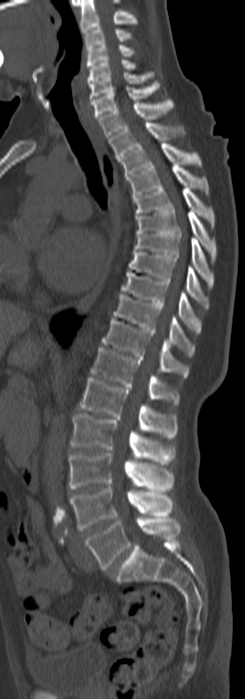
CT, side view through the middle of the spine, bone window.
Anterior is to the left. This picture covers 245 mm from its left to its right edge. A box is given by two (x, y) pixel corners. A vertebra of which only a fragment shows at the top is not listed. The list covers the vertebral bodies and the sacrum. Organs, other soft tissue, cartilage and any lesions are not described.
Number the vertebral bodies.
C2: (80, 0)-(99, 32) (only partly shown). C3: (85, 30)-(102, 46). The C4 vertebra is at (88, 48)-(107, 62). C5: (91, 64)-(109, 80). C6 at (91, 78)-(110, 94). The C7 vertebra is at (94, 95)-(115, 112). T1 at (100, 112)-(122, 133). The T2 vertebra is at (110, 130)-(135, 155). T3: (121, 151)-(148, 172). T4 at (131, 169)-(158, 194). The T5 vertebra is at (137, 191)-(169, 212). T6 at (139, 213)-(177, 233). The T7 vertebra is at (139, 234)-(178, 254). T8: (133, 252)-(174, 278). T9 at (127, 276)-(166, 302). T10 at (118, 297)-(157, 328). T11: (105, 321)-(149, 354). T12: (94, 350)-(138, 383). The L1 vertebra is at (81, 380)-(126, 413). L2 at (71, 414)-(115, 446). L3: (69, 454)-(110, 485). The L4 vertebra is at (71, 489)-(115, 527). L5: (87, 523)-(128, 565). Sacrum and coccyx: (114, 537)-(202, 686).